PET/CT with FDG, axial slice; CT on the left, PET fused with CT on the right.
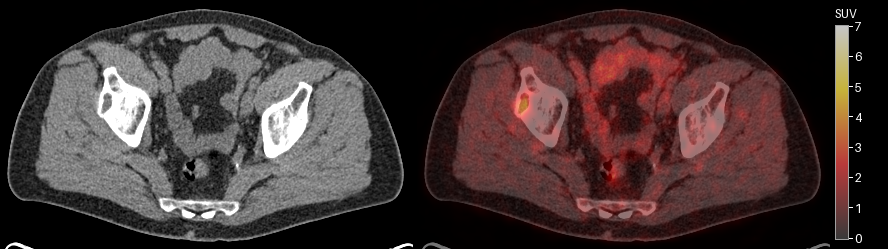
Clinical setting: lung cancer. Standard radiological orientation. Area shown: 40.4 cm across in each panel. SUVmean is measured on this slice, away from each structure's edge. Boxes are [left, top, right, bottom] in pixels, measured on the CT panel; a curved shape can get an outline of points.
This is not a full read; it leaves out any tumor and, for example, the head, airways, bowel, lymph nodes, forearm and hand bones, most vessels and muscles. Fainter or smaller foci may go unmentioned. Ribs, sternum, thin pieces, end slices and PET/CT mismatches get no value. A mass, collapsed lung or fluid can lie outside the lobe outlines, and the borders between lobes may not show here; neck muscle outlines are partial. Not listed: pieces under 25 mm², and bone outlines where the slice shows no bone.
Pelvis.
Anatomy and uptake:
- Left iliac artery: [249, 77, 259, 88]
- Right iliac artery: [152, 60, 167, 74]
- Left external iliac vein: [240, 89, 253, 114]
- Right iliac vein: [158, 74, 171, 93]
- Left gluteus maximus: [238, 160, 367, 221]; SUVmean about 0.7
- Right gluteus maximus: [40, 135, 157, 215]; SUVmean about 0.8
- Left gluteus medius: [286, 85, 365, 173]; SUVmean about 1.0
- Right gluteus medius: [46, 69, 93, 154]; SUVmean about 1.0
- Left gluteus minimus: outline 323,85 331,86 324,128 308,147 294,151 311,122 315,94; SUVmean about 1.1
- Right gluteus minimus: [78, 68, 114, 138]; SUVmean about 1.3
- Left iliopsoas: [255, 60, 322, 105]; SUVmean about 0.9
- Right iliopsoas: [98, 46, 153, 90]; SUVmean about 0.9
- Left ilium and acetabulum: [261, 82, 311, 158]; SUVmean about 1.1
- Right ilium and acetabulum: [97, 68, 150, 147]; SUVmean about 1.3
- Sacrum: [160, 199, 237, 218]; SUVmean about 1.2